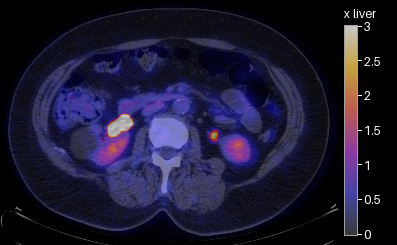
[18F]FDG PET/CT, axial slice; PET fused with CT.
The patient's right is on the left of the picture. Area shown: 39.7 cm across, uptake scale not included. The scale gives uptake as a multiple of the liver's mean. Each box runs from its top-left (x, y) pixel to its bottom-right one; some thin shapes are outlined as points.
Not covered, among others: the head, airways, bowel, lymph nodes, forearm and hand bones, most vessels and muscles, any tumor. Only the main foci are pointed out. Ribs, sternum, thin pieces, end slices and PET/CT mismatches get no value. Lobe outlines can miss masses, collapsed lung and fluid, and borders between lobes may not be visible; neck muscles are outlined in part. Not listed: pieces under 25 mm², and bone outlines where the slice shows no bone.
Abdomen.
Anatomy and uptake:
- Left kidney: (218, 133) to (250, 162); mean uptake 1.3 times the liver's
- Right kidney: (73, 123) to (129, 164)
- Pancreas: (135, 92) to (157, 103)
- Aorta: (172, 98) to (189, 113); mean uptake 0.6 times the liver's
- Inferior vena cava: (142, 103) to (162, 114)
- Left deep back muscles: (170, 168) to (221, 209); mean uptake 0.2 times the liver's
- Right deep back muscles: (110, 167) to (160, 204); mean uptake 0.3 times the liver's
- Left psoas: (190, 130) to (199, 156)
- Right psoas: (133, 129) to (145, 154)
- Vertebra: (149, 118) to (187, 147) and outline (153, 155) (166, 161) (174, 158) (179, 162) (177, 166) (172, 166) (167, 173) (165, 191) (162, 191) (163, 171) (159, 165) (154, 163)
On PET there is increased uptake at (211, 132) to (217, 139), in or next to the left kidney (peak uptake 2.9 times the liver's mean). Increased uptake in or close to the right kidney lies at (107, 114) to (132, 136); peak over 3 x liver, where the scale ends.